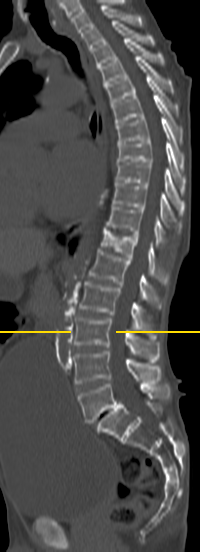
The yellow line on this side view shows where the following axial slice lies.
The line runs through the body of L3.
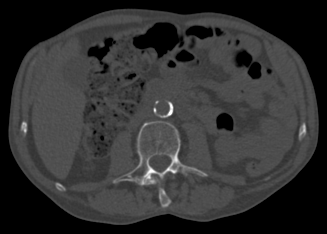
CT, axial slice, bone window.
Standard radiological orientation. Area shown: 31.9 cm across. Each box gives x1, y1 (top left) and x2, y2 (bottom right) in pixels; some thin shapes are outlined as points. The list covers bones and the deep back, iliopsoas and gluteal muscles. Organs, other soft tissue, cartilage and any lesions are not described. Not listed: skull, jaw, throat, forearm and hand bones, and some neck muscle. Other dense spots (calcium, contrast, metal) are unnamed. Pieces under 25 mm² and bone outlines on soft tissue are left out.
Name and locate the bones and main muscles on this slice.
Part of L2: x1=159 y1=187 x2=170 y2=206 and x1=145 y1=175 x2=156 y2=183. The L3 vertebra is at outline 152,121 165,121 175,126 179,135 176,155 179,162 201,170 205,175 193,171 168,171 160,177 152,172 142,185 131,180 114,182 139,165 137,138 143,124. The left 11th rib is at x1=299 y1=123 x2=305 y2=138. Right 11th rib at x1=22 y1=121 x2=27 y2=134. Right 12th rib: x1=55 y1=183 x2=64 y2=189. Left deep back muscles at x1=171 y1=176 x2=228 y2=212. Right deep back muscles: x1=92 y1=186 x2=155 y2=214. The left psoas is at x1=185 y1=124 x2=210 y2=168. Right psoas at x1=111 y1=133 x2=131 y2=172.